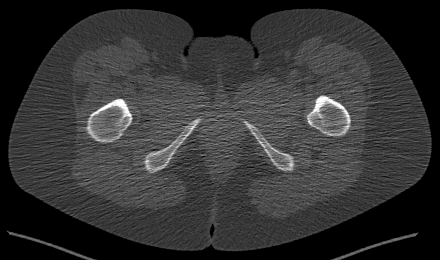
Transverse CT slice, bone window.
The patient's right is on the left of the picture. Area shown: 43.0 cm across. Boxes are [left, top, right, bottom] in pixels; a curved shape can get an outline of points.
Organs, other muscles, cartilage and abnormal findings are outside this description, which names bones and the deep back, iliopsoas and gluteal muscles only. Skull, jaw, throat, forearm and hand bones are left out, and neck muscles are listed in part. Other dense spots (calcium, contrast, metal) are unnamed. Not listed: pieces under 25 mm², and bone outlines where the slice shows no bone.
Pelvic level.
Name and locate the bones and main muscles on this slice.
| Structure | Location |
|---|---|
| left ischiopubic ramus and ischium | outline 235,115 254,125 274,148 291,155 295,160 293,170 286,172 275,166 |
| right ischiopubic ramus and ischium | outline 200,116 202,121 165,167 155,172 147,171 143,163 145,154 166,147 184,126 |
| left femur | [306, 95, 351, 137] |
| right femur | [85, 98, 132, 143] |
| left gluteus maximus | [253, 145, 358, 215] |
| right gluteus maximus | [77, 147, 184, 206] |
| left iliopsoas muscle | [306, 93, 313, 98] |